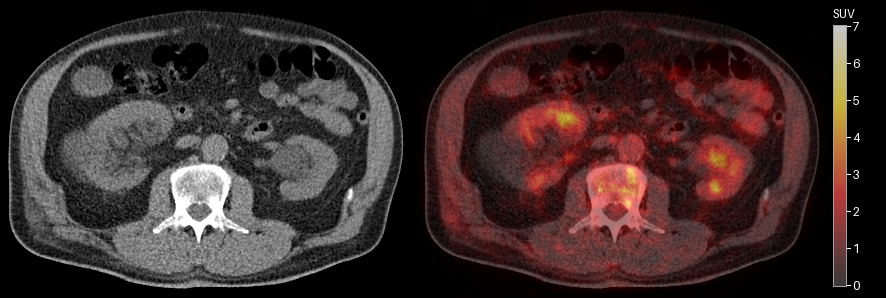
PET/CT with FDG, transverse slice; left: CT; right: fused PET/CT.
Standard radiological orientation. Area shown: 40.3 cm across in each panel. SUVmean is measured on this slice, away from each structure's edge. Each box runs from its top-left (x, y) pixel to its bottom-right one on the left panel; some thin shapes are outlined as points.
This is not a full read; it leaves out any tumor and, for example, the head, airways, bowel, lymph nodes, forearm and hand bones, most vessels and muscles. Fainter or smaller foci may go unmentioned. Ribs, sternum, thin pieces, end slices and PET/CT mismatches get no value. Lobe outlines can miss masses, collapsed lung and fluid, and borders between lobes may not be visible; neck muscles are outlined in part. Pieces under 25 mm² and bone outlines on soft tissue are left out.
Abdominal level.
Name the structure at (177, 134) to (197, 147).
Inferior vena cava.
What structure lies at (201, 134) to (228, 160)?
Aorta, SUVmean 1.9.
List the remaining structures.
Left psoas: (229, 177) to (251, 217); SUVmean 1.0
Pancreas: (208, 106) to (216, 113)
Left deep back muscles: (205, 229) to (285, 271); SUVmean 0.8
Gallbladder: (91, 69) to (110, 91)
Vertebra: (154, 165) to (247, 241); SUVmean 2.8
Right kidney: (80, 100) to (171, 190); SUVmean 1.8
Right psoas: (149, 174) to (168, 216); SUVmean 1.1
Left kidney: (277, 135) to (336, 199); SUVmean 2.3
Right deep back muscles: (118, 231) to (194, 270); SUVmean 0.9
Increased uptake in or close to the left kidney lies at (295, 183) to (302, 191) and (296, 156) to (304, 162); highest among them: peak SUV 4.8 in this picture. On PET there is increased uptake at (142, 114) to (157, 125), in or next to the right kidney (peak SUV 4.9 in this picture).